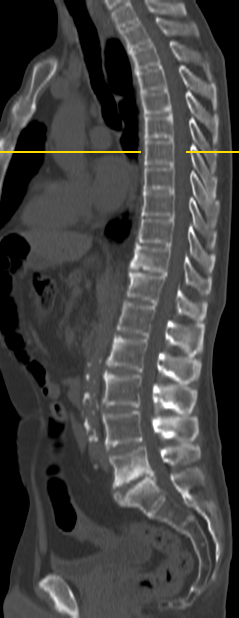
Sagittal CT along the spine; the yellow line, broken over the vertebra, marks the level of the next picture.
The line runs through the body of T7.
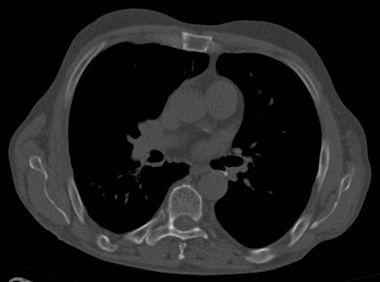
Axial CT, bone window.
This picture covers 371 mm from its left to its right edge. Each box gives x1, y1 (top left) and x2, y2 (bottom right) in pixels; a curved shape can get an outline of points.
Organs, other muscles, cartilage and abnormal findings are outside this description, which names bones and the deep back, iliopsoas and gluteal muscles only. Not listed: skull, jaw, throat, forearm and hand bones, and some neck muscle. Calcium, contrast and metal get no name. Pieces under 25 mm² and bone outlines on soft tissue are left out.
| Structure | Location |
|---|---|
| part of T6 | x1=179 y1=243 x2=186 y2=259 |
| T7 vertebra | x1=147 y1=184 x2=207 y2=245 |
| left 4th rib | x1=291 y1=66 x2=319 y2=105 |
| left 5th rib | x1=316 y1=143 x2=329 y2=191 |
| left 6th rib | x1=288 y1=216 x2=309 y2=246 |
| left 7th rib | x1=245 y1=249 x2=272 y2=262 |
| right 4th rib | outline 102,42 104,45 84,67 72,95 65,100 66,87 74,70 80,61 |
| right 5th rib | x1=68 y1=179 x2=82 y2=223 |
| right 6th rib | x1=97 y1=235 x2=116 y2=251 |
| right 7th rib | outline 162,211 164,218 154,223 141,242 134,242 128,237 134,230 155,220 |
| sternum | x1=181 y1=32 x2=212 y2=51 |
| left scapula | x1=311 y1=170 x2=353 y2=227 |
| right scapula | x1=29 y1=156 x2=47 y2=180 and x1=44 y1=186 x2=68 y2=221 |
| left deep back muscles | x1=188 y1=241 x2=229 y2=262 |
| right deep back muscles | x1=140 y1=240 x2=176 y2=260 |